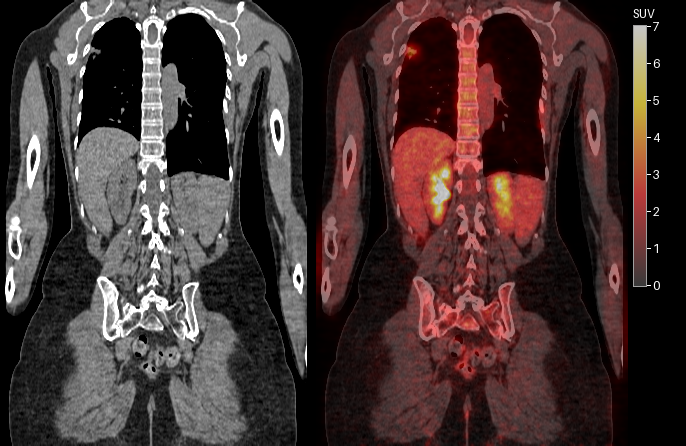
[18F]FDG PET/CT, coronal slice; CT on the left, PET fused with CT on the right.
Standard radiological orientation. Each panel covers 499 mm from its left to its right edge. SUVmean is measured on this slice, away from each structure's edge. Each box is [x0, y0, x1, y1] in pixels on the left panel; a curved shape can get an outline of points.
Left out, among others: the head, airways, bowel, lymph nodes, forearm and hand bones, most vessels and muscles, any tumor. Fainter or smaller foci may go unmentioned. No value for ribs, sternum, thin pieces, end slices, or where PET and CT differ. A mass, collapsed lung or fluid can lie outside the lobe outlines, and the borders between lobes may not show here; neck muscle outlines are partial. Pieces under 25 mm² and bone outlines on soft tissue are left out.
The plane lies in the back part of the trunk.
Outlined structures:
Left kidney: [171, 172, 194, 224]; mean SUV 4.0
Right kidney: [106, 157, 135, 222]; mean SUV 4.6
Liver: [79, 127, 137, 231]; mean SUV 2.5
Lower lobe of the left lung: [166, 82, 228, 179]; mean SUV 0.5
Lower lobe of the right lung: [77, 52, 142, 141]; mean SUV 0.7
Upper lobe of the left lung: [162, 15, 225, 111]; mean SUV 0.4
Upper lobe of the right lung: [92, 19, 140, 59] and [87, 52, 95, 65]; mean SUV 0.7
Spleen: [192, 176, 228, 244]; mean SUV 2.3
Aorta: [161, 64, 180, 128]; mean SUV 1.8
Left paraspinal muscles: [159, 234, 189, 289] and [157, 0, 172, 18]; mean SUV 0.7
Right paraspinal muscles: [121, 238, 150, 289] and [134, 2, 148, 21]; mean SUV 0.8
Left gluteus maximus: [171, 311, 241, 441]; mean SUV 0.7
Right gluteus maximus: [65, 311, 133, 439]; mean SUV 0.7
Left gluteus medius: [194, 292, 207, 327]; mean SUV 0.8
Right gluteus medius: [87, 287, 103, 331]; mean SUV 0.9
Left iliac bone: [182, 283, 196, 340]; mean SUV 1.8
Right iliac bone: [97, 275, 119, 340]; mean SUV 1.8
Sacrum: [118, 292, 184, 338]; mean SUV 2.0
Left humerus: [270, 109, 283, 155]; mean SUV 0.9
Right humerus: [26, 135, 39, 188] and [11, 216, 18, 224]; mean SUV 1.2
Left scapula: outline 239,2 243,4 242,10 234,25 237,28 239,37 236,45 237,51 239,54 245,54 245,61 242,66 238,65 236,57 235,45 238,37 234,28 223,21 219,23 208,12 212,11 218,19 223,19 227,22 232,15 238,12
Right scapula: outline 82,2 85,2 86,14 90,17 93,16 94,11 103,11 109,4 110,5 107,7 106,14 104,16 90,18 84,24 84,27 79,30 77,34 78,42 76,43 78,45 78,50 76,51 75,61 69,65 67,58 68,54 72,54 76,50 76,45 74,43 76,32 79,27 79,21 85,20 85,15 80,8
Vertebrae (parts of 16 levels): [151, 6, 154, 12] and [167, 11, 173, 18] and [143, 15, 162, 25] and [143, 26, 147, 44] and [155, 26, 161, 44] and [141, 45, 159, 61] and [143, 62, 159, 76] and [141, 77, 160, 91] and [141, 92, 160, 104] and [141, 107, 161, 121] and [141, 124, 162, 138] and [140, 141, 163, 156] and [140, 159, 151, 173] and [155, 159, 162, 170] and [141, 180, 145, 190] and [160, 180, 163, 190] and [158, 202, 168, 229] and [140, 204, 150, 229] and [142, 221, 146, 233] and [164, 221, 168, 235] and [179, 229, 182, 235] and [149, 232, 162, 248] and [151, 255, 158, 267] and [148, 274, 156, 286]; mean SUV 2.8
Right ribs: [93, 22, 104, 33] and [136, 22, 141, 29] and [83, 45, 89, 55] and [80, 66, 84, 78] and [79, 90, 82, 102] and [77, 112, 81, 125] and [74, 137, 76, 147] and [75, 167, 76, 177] and [80, 206, 83, 215] and [92, 225, 95, 231]
Left ribs: outline 185,7 193,7 194,9 199,9 208,18 206,18 203,14 197,14 196,12 179,12 and [161, 26, 165, 33] and [214, 30, 224, 42] and [224, 52, 229, 65] and [226, 69, 229, 78] and [225, 86, 229, 98] and [223, 99, 226, 111] and [225, 129, 228, 141] and [164, 161, 165, 168] and [229, 167, 231, 179] and [226, 210, 227, 220]
Increased uptake in or close to the left kidney lies at [178, 176, 193, 213]; peak above the display maximum of SUV 7. On PET there is increased uptake at [115, 167, 134, 216], in or next to the right kidney (peak above the display maximum of SUV 7).